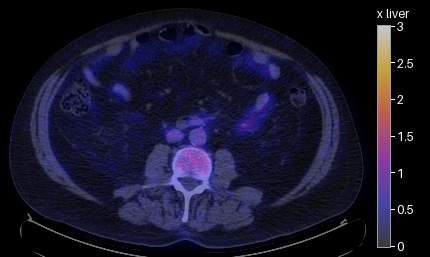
[18F]FDG PET/CT, axial view; PET fused with CT.
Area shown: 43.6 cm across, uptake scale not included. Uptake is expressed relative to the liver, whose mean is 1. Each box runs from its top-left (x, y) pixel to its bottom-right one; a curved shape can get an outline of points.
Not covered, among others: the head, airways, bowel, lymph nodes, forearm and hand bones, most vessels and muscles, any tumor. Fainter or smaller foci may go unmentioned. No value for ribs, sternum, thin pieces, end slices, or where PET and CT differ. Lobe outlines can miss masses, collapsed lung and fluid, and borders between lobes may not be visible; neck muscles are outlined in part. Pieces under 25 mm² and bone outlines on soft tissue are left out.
Abdominal level.
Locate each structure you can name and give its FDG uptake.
Aorta (188, 128) to (207, 144): mean uptake 0.7 times the liver's. Inferior vena cava at (167, 128) to (182, 141). The left deep back muscles are at (192, 196) to (248, 229), mean uptake 0.3 times the liver's. The right deep back muscles are at (123, 192) to (181, 228), mean uptake 0.3 times the liver's. The left psoas is at (214, 151) to (234, 186), mean uptake 0.3 times the liver's. Right psoas, (146, 146) to (167, 179), mean uptake 0.3 times the liver's. Vertebra (166, 147) to (211, 221): mean uptake 0.9 times the liver's.